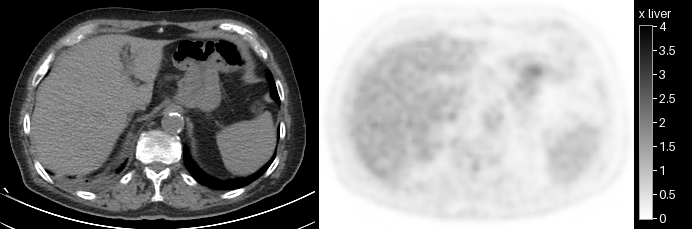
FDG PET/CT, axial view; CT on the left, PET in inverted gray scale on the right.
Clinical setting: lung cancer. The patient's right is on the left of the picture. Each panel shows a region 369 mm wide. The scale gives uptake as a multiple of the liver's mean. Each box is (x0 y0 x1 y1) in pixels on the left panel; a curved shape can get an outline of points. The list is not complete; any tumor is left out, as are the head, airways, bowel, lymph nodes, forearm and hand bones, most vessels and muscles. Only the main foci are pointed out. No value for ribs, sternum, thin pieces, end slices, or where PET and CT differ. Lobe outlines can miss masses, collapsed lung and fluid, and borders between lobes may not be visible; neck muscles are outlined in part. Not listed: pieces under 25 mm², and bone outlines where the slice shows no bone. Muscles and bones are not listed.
Level of the lung bases and upper abdomen.
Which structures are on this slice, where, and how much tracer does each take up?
Right adrenal gland at (126 115 132 125). The liver is at (32 34 168 174), here 1.1 times the whole liver's mean. Left lower lobe at outline 184,148 199,170 224,181 251,176 273,160 259,176 242,187 211,188 199,183 190,173 184,161 and (271 92 278 101). Left upper lobe: (267 72 277 94). The spleen is at (216 111 275 174), mean uptake 0.7 times the liver's. Stomach (173 39 236 111): mean uptake 0.7 times the liver's. Aorta (161 113 183 133): mean uptake 0.9 times the liver's. Inferior vena cava: (129 102 145 111). The portal and splenic vein is at (124 66 129 77).